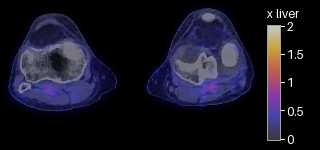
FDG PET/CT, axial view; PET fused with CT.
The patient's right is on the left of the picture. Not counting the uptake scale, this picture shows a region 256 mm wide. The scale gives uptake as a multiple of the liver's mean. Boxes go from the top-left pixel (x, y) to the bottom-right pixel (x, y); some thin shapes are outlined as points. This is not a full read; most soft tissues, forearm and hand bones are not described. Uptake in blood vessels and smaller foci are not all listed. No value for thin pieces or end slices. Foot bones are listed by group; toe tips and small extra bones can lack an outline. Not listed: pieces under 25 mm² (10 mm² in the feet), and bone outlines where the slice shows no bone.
Knee region.
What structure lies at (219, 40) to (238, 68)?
Left femur.
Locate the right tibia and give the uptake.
At (19, 39) to (86, 82); mean uptake 0.1 times the liver's.
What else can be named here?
Right fibula: (18, 80) to (31, 91)
Left tibia: (176, 49) to (229, 84); mean uptake 0.1 times the liver's
Left patella: (202, 13) to (215, 21)